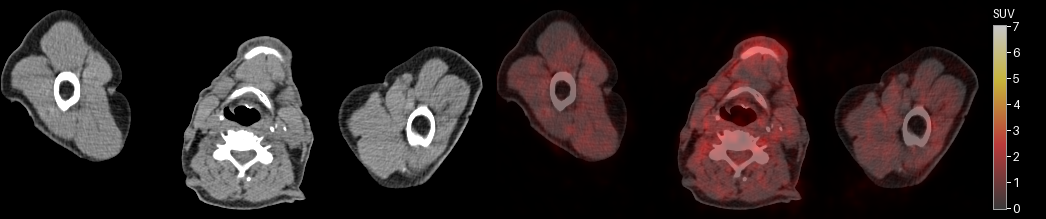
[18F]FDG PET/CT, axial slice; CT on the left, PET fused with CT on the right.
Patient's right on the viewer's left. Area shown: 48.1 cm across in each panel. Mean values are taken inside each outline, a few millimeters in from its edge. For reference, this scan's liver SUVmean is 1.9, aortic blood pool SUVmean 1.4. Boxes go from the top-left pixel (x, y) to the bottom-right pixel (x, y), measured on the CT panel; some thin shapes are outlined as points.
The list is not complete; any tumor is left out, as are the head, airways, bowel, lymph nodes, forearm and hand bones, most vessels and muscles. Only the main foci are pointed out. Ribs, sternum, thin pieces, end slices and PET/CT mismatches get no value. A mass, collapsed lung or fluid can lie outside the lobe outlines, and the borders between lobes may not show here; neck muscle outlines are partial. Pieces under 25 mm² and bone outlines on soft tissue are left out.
The slice passes through the middle of the neck.
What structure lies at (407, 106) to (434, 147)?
Left humerus, mean SUV 0.4.
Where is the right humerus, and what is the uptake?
At (54, 71) to (79, 111); mean SUV 0.5.
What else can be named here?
Cervical vertebrae (parts of two levels): (237, 131) to (251, 138) and outline (228, 131) (234, 131) (243, 142) (250, 140) (248, 137) (251, 136) (262, 137) (259, 144) (261, 147) (270, 145) (265, 150) (271, 154) (270, 161) (263, 163) (257, 159) (238, 176) (240, 170) (233, 161) (214, 156) (217, 145) (226, 144) (221, 134) (227, 136); mean SUV 1.2